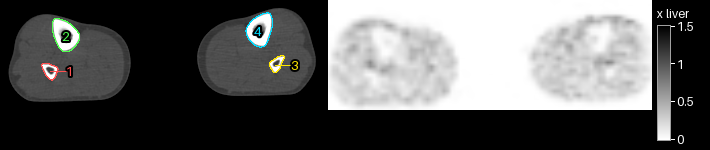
FDG PET/CT, axial view (bone window); left: CT; right: PET, darker meaning more uptake.
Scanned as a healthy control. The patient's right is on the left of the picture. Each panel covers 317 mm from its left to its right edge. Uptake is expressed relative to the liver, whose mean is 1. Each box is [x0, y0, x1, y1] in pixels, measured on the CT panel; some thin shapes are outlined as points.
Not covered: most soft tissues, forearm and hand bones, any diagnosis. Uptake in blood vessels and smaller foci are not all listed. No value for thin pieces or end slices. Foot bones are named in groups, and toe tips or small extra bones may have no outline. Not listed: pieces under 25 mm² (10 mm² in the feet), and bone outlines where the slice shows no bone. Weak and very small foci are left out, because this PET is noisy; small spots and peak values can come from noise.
The slice passes through the lower legs.
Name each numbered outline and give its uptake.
1: right fibula
2: right tibia, mean uptake 0.2 times the liver's
3: left fibula
4: left tibia, mean uptake 0.3 times the liver's